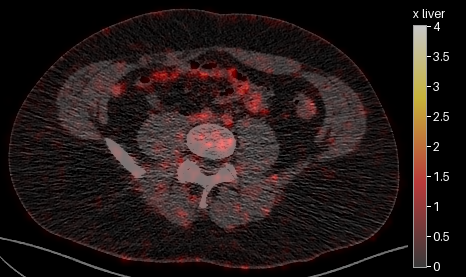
[18F]FDG PET/CT, axial slice; PET fused with CT.
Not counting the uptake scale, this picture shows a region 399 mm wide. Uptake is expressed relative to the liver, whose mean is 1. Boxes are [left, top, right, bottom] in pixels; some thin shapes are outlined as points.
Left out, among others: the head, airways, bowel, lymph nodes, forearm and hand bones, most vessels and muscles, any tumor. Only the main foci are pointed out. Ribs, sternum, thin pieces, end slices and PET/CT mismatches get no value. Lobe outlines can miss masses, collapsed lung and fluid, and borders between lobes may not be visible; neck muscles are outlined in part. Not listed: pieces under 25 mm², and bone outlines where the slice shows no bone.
Lower abdomen, at the iliac crests.
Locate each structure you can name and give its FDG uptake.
Outlined structures:
Left common iliac artery: [222, 113, 232, 123]
Right common iliac artery: [201, 108, 212, 117]
Left iliac vein: [204, 116, 220, 121]
Right common iliac vein: [190, 114, 201, 123]
Left deep back muscles: [212, 179, 272, 226]; mean uptake 0.2 times the liver's
Right deep back muscles: [145, 171, 198, 221]; mean uptake 0.3 times the liver's
Left psoas: [236, 118, 275, 169]; mean uptake 0.1 times the liver's
Right psoas: [138, 113, 186, 158]; mean uptake 0.2 times the liver's
Left ilium: [276, 165, 298, 183]
Right ilium: outline 105,136 120,145 127,155 143,168 144,177 138,180 125,169 108,149
Vertebrae (parts of two levels): [185, 124, 235, 158] and [178, 161, 194, 178] and [225, 164, 235, 177] and outline 192,167 197,167 202,176 214,176 222,168 226,168 232,176 231,180 216,183 209,190 204,207 201,207 204,185 197,181 181,180 182,174; mean uptake 0.6 times the liver's